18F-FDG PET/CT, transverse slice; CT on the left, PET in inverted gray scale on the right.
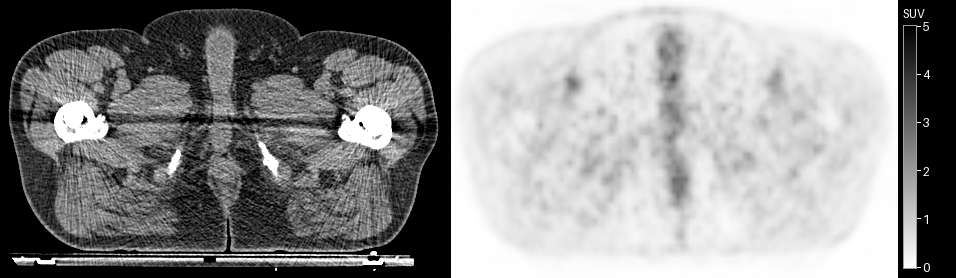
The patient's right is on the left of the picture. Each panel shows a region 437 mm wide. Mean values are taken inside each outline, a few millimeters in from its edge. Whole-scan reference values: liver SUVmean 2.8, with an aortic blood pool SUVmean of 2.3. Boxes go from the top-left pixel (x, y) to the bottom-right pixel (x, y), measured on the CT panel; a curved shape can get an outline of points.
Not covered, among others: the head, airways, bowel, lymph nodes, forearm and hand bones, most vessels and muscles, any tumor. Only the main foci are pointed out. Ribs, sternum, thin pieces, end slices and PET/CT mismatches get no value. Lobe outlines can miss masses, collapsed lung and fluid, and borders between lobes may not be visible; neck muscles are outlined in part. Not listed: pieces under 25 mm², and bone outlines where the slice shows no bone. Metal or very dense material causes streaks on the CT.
Pelvic level.
Left gluteus maximus, (291, 170) to (380, 231), SUVmean 0.7. The right gluteus maximus is at (62, 164) to (172, 231), SUVmean 0.7. Left inferior pubic (ischiopubic) ramus and ischium at (258, 141) to (278, 174). Right inferior pubic (ischiopubic) ramus and ischium: (168, 150) to (180, 174). Left femur (339, 104) to (391, 149): SUVmean 0.7. The right femur is at (54, 100) to (106, 142), SUVmean 0.6.